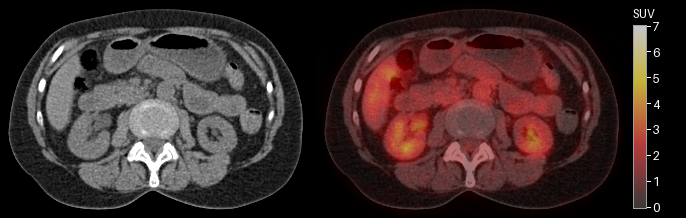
PET/CT with FDG, transverse slice; left: CT; right: fused PET/CT.
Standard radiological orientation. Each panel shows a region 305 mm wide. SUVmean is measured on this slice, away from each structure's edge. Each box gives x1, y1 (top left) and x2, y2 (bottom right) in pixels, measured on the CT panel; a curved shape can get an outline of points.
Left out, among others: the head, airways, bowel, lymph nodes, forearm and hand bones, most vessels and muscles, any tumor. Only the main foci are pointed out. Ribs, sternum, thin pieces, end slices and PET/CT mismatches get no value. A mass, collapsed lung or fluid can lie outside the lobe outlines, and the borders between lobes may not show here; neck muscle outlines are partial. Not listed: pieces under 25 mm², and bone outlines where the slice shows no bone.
Abdominal level.
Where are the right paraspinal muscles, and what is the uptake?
At x1=84 y1=160 x2=146 y2=190; mean SUV 0.9.
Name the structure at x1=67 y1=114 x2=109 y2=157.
Right kidney, mean SUV 3.1.
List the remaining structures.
Pancreas: x1=107 y1=83 x2=135 y2=102; mean SUV 1.8
Stomach with its contents: x1=105 y1=34 x2=224 y2=80; mean SUV 0.9
Left psoas muscle: x1=180 y1=112 x2=193 y2=145
Left kidney: x1=197 y1=115 x2=236 y2=151; mean SUV 2.4
Right psoas muscle: x1=113 y1=114 x2=126 y2=145; mean SUV 1.0
Right ribs: x1=39 y1=80 x2=44 y2=90 and x1=37 y1=112 x2=41 y2=123
Left rib: x1=267 y1=81 x2=270 y2=90
Aorta: x1=156 y1=81 x2=175 y2=99; mean SUV 2.4
Vertebrae (parts of two levels): x1=127 y1=141 x2=143 y2=160 and x1=164 y1=143 x2=178 y2=159 and outline 142,149 150,162 154,164 164,149 170,154 170,159 160,163 156,169 158,183 155,187 150,185 151,169 148,164 144,160 136,159 137,152
Left paraspinal muscles: x1=162 y1=157 x2=221 y2=188; mean SUV 0.9
Liver: x1=47 y1=55 x2=81 y2=130; mean SUV 2.6
On PET there is increased uptake at x1=88 y1=146 x2=93 y2=150, in or next to the right kidney (SUV up to 4.5 here).